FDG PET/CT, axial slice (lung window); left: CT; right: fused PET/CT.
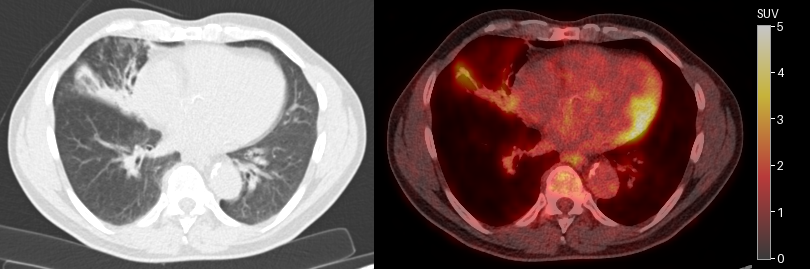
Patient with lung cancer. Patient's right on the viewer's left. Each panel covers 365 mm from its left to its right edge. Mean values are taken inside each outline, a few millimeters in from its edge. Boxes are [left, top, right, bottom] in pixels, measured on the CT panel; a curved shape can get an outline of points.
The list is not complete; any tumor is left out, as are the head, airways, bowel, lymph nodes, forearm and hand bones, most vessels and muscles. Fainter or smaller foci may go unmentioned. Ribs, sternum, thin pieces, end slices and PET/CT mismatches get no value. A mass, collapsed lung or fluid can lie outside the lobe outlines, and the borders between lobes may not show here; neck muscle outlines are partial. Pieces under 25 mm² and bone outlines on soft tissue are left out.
The slice passes through the chest.
| Structure | Location | Uptake |
|---|---|---|
| left lower lobe | [219, 134, 315, 224] | SUVmean 0.8 |
| right lower lobe | [55, 103, 180, 225] | SUVmean 0.6 |
| right middle lobe | outline 108,36 124,37 126,38 120,37 118,39 118,41 123,44 121,46 122,47 125,46 127,43 129,43 131,46 131,50 133,52 134,51 133,38 141,38 142,40 144,40 144,44 149,46 149,48 147,49 146,52 146,56 147,57 146,62 137,69 136,67 137,63 136,59 137,58 133,54 131,56 131,54 129,53 128,54 128,59 122,69 121,74 119,68 115,64 110,62 109,64 114,68 116,72 116,77 115,78 116,81 118,82 119,80 120,82 119,85 113,80 113,78 116,77 108,69 106,71 110,77 110,81 109,82 112,84 108,85 104,79 98,73 95,72 85,61 81,62 78,61 77,62 78,64 73,72 73,84 70,88 70,90 71,91 75,90 78,94 88,96 90,98 93,98 112,107 108,107 107,105 88,105 87,107 78,107 76,108 75,107 71,107 69,104 65,104 64,102 63,104 59,104 57,107 53,107 53,95 55,94 55,89 56,85 58,84 59,78 77,60 77,58 84,49 89,46 91,43 95,42 100,38 104,38 104,41 106,42 108,39 107,38 and [155, 42, 183, 47] | SUVmean 1.0 |
| left upper lobe | outline 253,38 272,43 303,72 317,97 315,139 298,133 267,134 275,125 285,101 284,74 271,54 258,48 227,44 | SUVmean 0.6 |
| myocardium | outline 248,60 264,60 280,71 284,85 283,101 268,130 252,141 233,144 230,138 251,131 272,108 275,99 272,75 263,68 250,68 239,74 223,93 204,92 225,72 | SUVmean 2.5 |
| left atrium | [168, 115, 229, 153] | SUVmean 1.6 |
| right atrium | [135, 66, 183, 125] | SUVmean 1.4 |
| left ventricle | [199, 69, 274, 137] | SUVmean 1.9 |
| right ventricle | [165, 46, 249, 93] | SUVmean 1.5 |
| aorta | [210, 163, 241, 199] | SUVmean 1.7 |
| left deep back muscles | [190, 220, 238, 247] | SUVmean 0.7 |
| right deep back muscles | [135, 222, 180, 248] | SUVmean 0.8 |
| sternum | [172, 27, 203, 40] | - |
| vertebrae (parts of two levels) | [167, 166, 206, 213] and [181, 217, 195, 231] | SUVmean 2.2 |
| right ribs | [45, 74, 57, 104] and [47, 129, 58, 159] and outline 68,191 77,197 78,201 94,215 104,228 114,233 107,233 91,224 73,204 and outline 163,194 168,199 166,206 154,221 141,226 139,223 156,206 | - |
| left ribs | [273, 38, 303, 67] and [318, 85, 326, 110] and [312, 134, 324, 162] and outline 301,189 303,191 300,198 291,211 277,224 268,230 262,231 278,218 282,209 and outline 209,193 219,208 238,226 224,223 206,205 206,198 | - |
Focal uptake in the right lung field, in or next to the right middle lobe, at [78, 64, 95, 86]: peak SUV 3.3 in this picture.